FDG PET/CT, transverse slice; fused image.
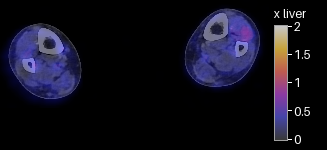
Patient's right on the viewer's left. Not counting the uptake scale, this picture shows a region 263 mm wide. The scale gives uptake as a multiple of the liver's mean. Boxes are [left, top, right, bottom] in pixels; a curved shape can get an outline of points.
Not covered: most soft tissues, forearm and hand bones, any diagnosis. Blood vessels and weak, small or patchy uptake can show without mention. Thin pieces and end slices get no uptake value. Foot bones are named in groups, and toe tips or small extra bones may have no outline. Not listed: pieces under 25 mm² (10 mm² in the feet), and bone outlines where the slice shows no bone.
The slice passes through the lower legs.
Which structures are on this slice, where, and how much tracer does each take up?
Left fibula: [235, 40, 248, 56]. The right fibula is at [22, 57, 35, 71]. Left tibia, [203, 13, 228, 41], mean uptake 0.1 times the liver's. The right tibia is at [37, 26, 62, 55], mean uptake 0.2 times the liver's.